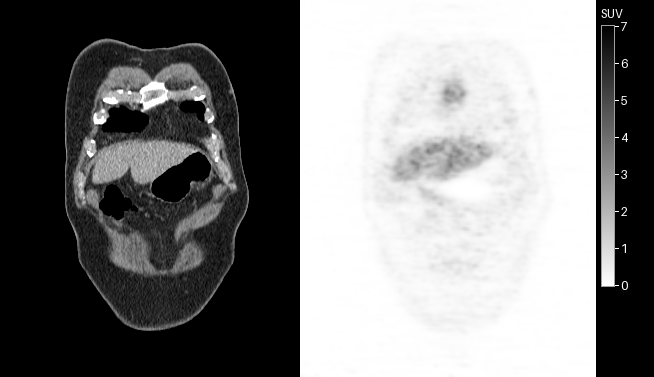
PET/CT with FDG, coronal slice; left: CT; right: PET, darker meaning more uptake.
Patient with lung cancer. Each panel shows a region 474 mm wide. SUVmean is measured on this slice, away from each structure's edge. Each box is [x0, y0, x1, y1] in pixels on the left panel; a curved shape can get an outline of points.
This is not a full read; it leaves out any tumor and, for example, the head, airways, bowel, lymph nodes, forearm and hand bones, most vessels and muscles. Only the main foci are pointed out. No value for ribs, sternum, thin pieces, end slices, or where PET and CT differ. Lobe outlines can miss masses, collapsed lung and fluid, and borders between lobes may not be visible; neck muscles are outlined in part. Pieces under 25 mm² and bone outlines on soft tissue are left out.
The plane lies in the front part of the trunk.
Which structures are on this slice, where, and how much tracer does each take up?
Liver [92, 141, 196, 183]: SUVmean 2.2. Right middle lobe at [104, 109, 147, 130]. Left upper lobe at [181, 103, 203, 117]. The stomach is at [150, 150, 211, 202], SUVmean 0.2. Sternum at [140, 81, 166, 110]. Right rib at [94, 113, 100, 123]. The left ribs are at [201, 96, 204, 98] and [209, 116, 213, 121].